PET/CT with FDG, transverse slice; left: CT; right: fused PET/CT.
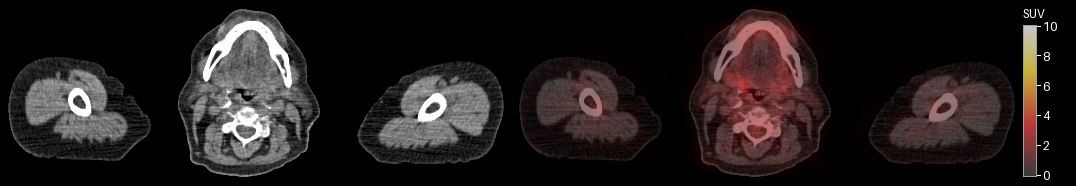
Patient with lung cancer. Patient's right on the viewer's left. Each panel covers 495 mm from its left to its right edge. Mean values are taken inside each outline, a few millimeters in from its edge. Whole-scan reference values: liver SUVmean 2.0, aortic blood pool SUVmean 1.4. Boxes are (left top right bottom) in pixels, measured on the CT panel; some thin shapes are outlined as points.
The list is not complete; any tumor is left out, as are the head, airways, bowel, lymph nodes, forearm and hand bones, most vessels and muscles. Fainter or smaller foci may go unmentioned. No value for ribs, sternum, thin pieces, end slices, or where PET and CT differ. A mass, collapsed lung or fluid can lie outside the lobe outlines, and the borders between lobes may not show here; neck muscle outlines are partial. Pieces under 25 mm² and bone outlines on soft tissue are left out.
Level of the upper cervical spine.
| Structure | Location | Uptake |
|---|---|---|
| left humerus | (418 93 446 121) | SUVmean 0.9 |
| right humerus | (68 88 90 116) | SUVmean 1.1 |
| cervical vertebrae (parts of two levels) | (243 107 252 111) and (223 112 269 145) | - |